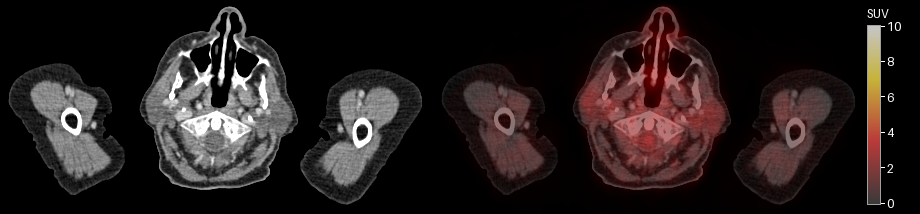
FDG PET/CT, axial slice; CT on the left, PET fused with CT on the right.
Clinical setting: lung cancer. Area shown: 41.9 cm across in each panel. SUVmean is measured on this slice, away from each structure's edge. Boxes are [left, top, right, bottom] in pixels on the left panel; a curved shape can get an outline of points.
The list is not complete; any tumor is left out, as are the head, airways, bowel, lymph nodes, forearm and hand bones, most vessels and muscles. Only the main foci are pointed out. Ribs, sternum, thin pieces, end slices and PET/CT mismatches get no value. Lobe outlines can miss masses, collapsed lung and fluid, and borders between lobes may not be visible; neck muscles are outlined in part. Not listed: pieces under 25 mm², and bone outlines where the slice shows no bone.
Level of the upper cervical spine.
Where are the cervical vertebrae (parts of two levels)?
At [182, 111, 249, 139] and [211, 117, 221, 129].
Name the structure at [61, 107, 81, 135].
Right humerus, mean SUV 0.8.
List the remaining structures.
Left humerus: [352, 117, 371, 147]; mean SUV 0.8